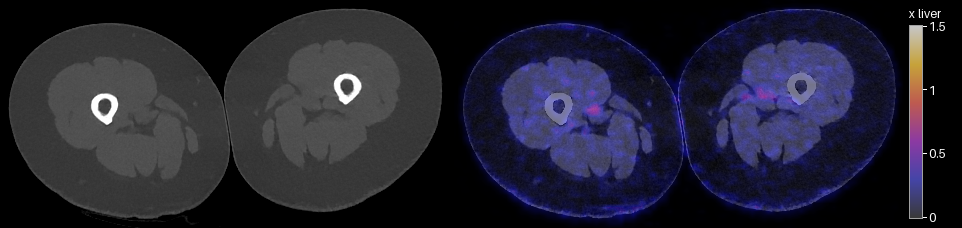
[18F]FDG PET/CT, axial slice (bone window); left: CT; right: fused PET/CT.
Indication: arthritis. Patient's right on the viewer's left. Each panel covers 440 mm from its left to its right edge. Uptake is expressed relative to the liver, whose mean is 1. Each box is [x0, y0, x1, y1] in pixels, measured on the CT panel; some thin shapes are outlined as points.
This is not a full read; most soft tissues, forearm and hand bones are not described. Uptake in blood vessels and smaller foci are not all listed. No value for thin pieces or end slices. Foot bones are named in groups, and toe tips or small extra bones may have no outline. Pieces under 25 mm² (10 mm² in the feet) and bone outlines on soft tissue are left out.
Thigh level.
Left femur, [333, 72, 362, 103], mean uptake 0.1 times the liver's. The right femur is at [91, 92, 119, 124], mean uptake 0.2 times the liver's.